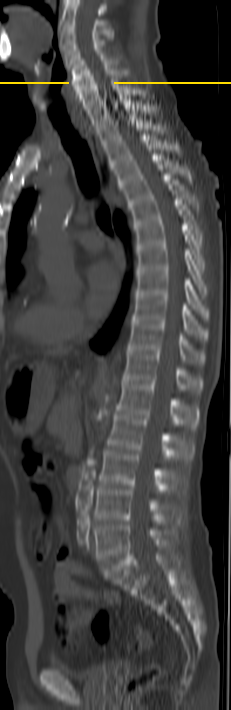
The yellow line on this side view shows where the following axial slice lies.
The line runs through the body of C6.
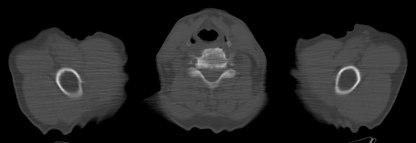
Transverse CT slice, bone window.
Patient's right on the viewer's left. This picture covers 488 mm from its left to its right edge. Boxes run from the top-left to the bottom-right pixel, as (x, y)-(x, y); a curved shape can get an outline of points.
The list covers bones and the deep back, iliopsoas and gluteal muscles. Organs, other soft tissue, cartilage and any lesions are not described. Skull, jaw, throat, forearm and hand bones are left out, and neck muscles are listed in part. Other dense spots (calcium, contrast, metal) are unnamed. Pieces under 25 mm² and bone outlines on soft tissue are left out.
On this slice:
C6 vertebra: (190, 48)-(233, 68) and (205, 82)-(218, 88) and (224, 74)-(234, 77)
Part of C7: (187, 67)-(207, 81) and (216, 69)-(235, 81)
Left humerus: (335, 64)-(361, 94)
Right humerus: (55, 66)-(81, 97)
Left deep back muscles (part): (217, 86)-(234, 108)
Right deep back muscles (part): (184, 86)-(203, 106)